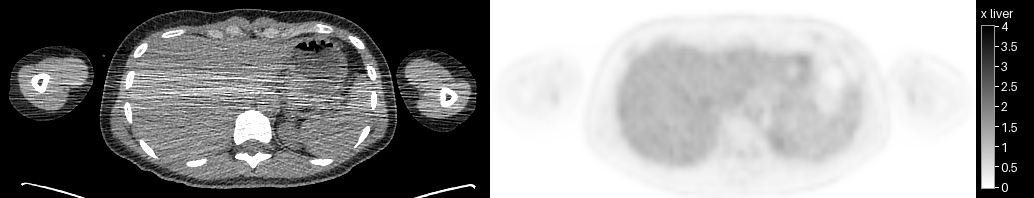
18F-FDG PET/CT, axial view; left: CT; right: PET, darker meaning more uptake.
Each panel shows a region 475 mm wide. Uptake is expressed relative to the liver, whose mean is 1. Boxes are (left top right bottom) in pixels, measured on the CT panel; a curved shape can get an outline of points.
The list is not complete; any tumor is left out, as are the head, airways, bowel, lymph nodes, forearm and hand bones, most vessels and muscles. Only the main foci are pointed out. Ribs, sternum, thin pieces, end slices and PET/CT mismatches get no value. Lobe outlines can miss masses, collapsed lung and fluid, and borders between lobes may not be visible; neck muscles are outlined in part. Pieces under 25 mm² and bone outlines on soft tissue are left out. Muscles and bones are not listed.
The slice passes through the abdomen.
| Structure | Location | Uptake |
|---|---|---|
| left kidney | (280 126 294 144) | - |
| liver | (131 34 297 157) | mean uptake on this slice 1.0 times the whole liver's mean |
| spleen | (295 75 370 156) | mean uptake 0.8 times the liver's |
| stomach | (286 37 348 116) | mean uptake 0.7 times the liver's |
| aorta | (257 92 277 111) | mean uptake 0.7 times the liver's |